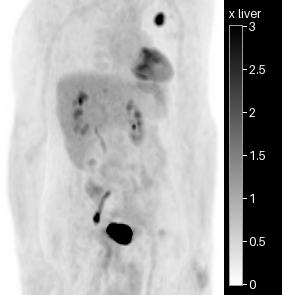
FDG PET maximum intensity projection (MIP), seen from 35° right of the front (right anterior oblique), shoulders to thighs, in inverted gray scale.
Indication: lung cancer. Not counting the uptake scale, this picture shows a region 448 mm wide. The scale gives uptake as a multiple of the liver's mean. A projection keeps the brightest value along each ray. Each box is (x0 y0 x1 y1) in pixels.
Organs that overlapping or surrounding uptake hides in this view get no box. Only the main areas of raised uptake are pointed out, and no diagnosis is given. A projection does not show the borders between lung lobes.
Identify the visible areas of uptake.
Heart, (107 39 173 90), peak uptake 2.5 times the liver's mean. Liver (54 70 151 175): projected value about 1.0 x the liver's mean. Right kidney, (63 84 98 143), peak over 3 x liver, where the scale ends. Left kidney (119 94 148 148): peak uptake 2.6 times the liver's mean. The urinary bladder is at (102 222 136 245), peak over 3 x liver, where the scale ends.
Focal uptake in the left lung field, in or next to the left upper lobe, at (154 12 165 24): peak over 3 x liver, where the scale ends.
Further increased uptake at (92 212 100 223) (peak over 3 x liver, where the scale ends) lies outside the named organs, though on this projection it may overlap them.